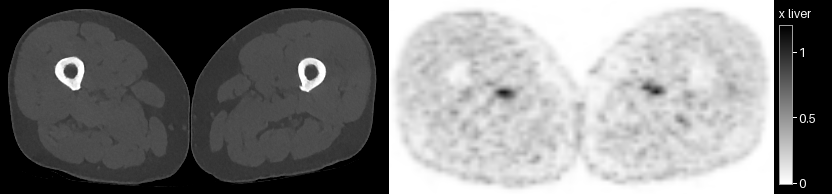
18F-FDG PET/CT, axial slice (bone window); CT on the left, PET in inverted gray scale on the right.
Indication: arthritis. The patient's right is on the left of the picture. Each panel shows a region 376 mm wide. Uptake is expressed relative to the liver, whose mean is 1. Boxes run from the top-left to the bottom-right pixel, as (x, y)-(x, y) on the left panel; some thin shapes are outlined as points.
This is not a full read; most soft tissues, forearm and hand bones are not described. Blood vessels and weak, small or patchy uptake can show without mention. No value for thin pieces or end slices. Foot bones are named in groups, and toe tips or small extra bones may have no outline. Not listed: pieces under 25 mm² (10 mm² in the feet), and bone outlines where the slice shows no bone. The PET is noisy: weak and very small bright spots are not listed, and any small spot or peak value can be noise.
Thigh level.
Anatomy and uptake:
- Left femur: (298, 55)-(326, 91); mean uptake 0.1 times the liver's
- Right femur: (53, 54)-(85, 90); mean uptake 0.1 times the liver's